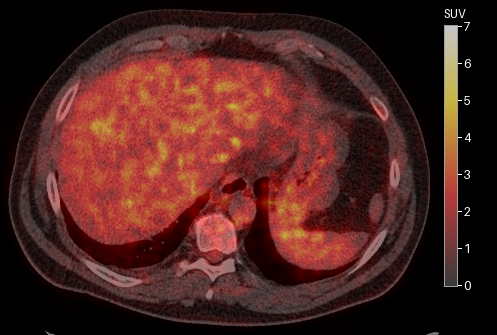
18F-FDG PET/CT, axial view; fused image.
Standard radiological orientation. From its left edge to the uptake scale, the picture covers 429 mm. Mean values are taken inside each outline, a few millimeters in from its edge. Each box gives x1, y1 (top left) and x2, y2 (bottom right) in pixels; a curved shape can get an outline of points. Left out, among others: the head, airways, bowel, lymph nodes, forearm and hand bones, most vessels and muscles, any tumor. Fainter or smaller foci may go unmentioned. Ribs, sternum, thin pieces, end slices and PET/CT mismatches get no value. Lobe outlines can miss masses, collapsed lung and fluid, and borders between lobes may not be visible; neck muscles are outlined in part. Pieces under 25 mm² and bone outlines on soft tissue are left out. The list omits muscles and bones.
Lower chest and upper abdomen.
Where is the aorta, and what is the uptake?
At x1=228 y1=195 x2=257 y2=224; SUVmean 2.0.
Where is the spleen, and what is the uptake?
At x1=270 y1=212 x2=367 y2=268 and x1=370 y1=194 x2=381 y2=219; SUVmean 2.6.
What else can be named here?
Inferior vena cava: x1=195 y1=162 x2=224 y2=190; SUVmean 2.1
Liver: x1=58 y1=54 x2=289 y2=244; SUVmean 2.7
Right lower lobe: outline 205,194 207,199 203,207 191,218 177,245 161,259 135,266 124,266 122,261 104,263 93,257 74,241 62,210 63,205 77,230 92,242 92,246 122,246 141,241 155,242 153,238 159,234 163,236 165,229 179,222 181,214 188,209 192,213 193,206 199,203 197,200
Stomach: x1=276 y1=117 x2=347 y2=225; SUVmean 2.0; within 1 cm of its outline or inside it: peak SUV 4.3 in this picture
Left lower lobe: outline 261,178 267,180 267,231 275,251 285,262 311,271 332,271 352,264 326,278 300,284 284,284 268,278 245,247 245,238 258,214 255,185; SUVmean 0.6